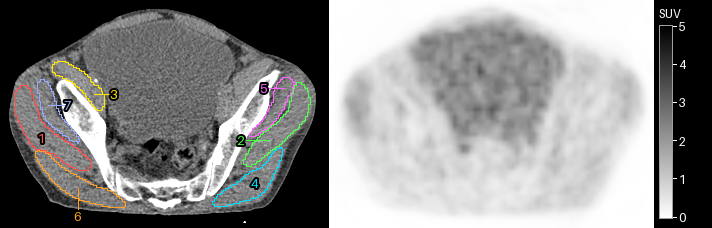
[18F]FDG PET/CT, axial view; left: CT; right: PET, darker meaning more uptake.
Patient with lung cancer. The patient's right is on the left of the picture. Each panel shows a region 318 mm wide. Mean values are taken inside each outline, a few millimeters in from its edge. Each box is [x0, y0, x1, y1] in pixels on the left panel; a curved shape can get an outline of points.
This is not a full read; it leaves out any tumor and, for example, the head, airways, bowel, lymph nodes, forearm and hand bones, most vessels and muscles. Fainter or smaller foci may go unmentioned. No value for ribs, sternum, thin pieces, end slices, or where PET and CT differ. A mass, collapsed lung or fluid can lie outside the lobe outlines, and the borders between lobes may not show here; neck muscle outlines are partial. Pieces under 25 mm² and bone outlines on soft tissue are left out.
Pelvic level.
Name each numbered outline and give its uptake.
1: right gluteus medius, SUVmean 1.1
2: left gluteus medius, SUVmean 1.0
3: right iliopsoas, SUVmean 1.0
4: left gluteus maximus, SUVmean 0.9
5: left gluteus minimus, SUVmean 0.8
6: right gluteus maximus, SUVmean 0.6
7: right gluteus minimus, SUVmean 0.8
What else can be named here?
Left external iliac artery: [219, 85, 225, 93]
Right external iliac artery: [89, 73, 96, 81]
Left iliopsoas: [217, 61, 270, 115]; SUVmean 1.0
Left ilium: outline 273,71 279,72 268,90 264,115 245,136 221,186 216,192 209,192 212,154 219,143 220,125 239,109 257,82; SUVmean 0.9
Right ilium: outline 63,79 87,99 104,121 104,147 113,171 111,186 103,178 91,150 66,121 57,90 57,84; SUVmean 0.7
Sacrum: outline 211,158 208,193 201,200 188,200 188,193 179,190 178,203 162,207 148,200 152,193 141,184 136,187 141,194 139,200 128,200 117,192 117,174 131,182 190,181 206,169; SUVmean 0.5